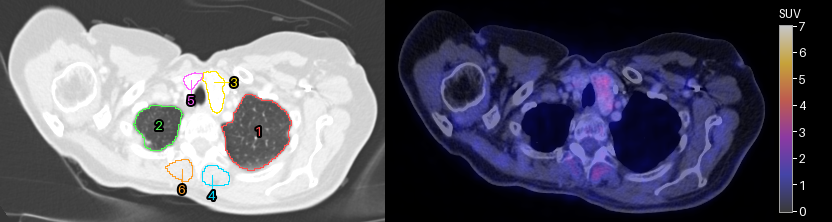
PET/CT with FDG, axial slice (lung window); left: CT; right: fused PET/CT.
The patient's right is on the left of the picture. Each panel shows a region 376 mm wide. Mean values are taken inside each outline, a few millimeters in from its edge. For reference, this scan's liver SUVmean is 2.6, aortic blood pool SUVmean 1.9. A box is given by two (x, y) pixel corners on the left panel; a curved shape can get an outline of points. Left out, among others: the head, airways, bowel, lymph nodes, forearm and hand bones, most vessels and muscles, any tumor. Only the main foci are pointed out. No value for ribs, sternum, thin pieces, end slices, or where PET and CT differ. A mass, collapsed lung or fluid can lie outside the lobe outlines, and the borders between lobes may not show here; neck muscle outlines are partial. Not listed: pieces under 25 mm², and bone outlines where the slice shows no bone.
Level of the thoracic inlet.
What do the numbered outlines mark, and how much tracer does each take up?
1: left upper lobe, SUVmean 0.5, well below the liver
2: right upper lobe, SUVmean 0.6, well below the liver
3: left thyroid lobe, SUVmean 2.2, below the liver
4: left deep back muscles, SUVmean 1.6
5: right thyroid lobe
6: right deep back muscles, SUVmean 1.4
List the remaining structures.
Left clavicle: (233, 67)-(252, 82)
Right clavicle: (122, 81)-(143, 104)
Right humerus: (52, 62)-(96, 111); SUVmean 0.4
Left scapula: outline (322, 115) (330, 117) (332, 121) (320, 129) (321, 146) (311, 161) (311, 173) (316, 183) (310, 185) (309, 177) (303, 172) (267, 192) (267, 188) (289, 178) (293, 170) (306, 166) (316, 147) (316, 121)
Right scapula: (91, 106)-(110, 128) and (45, 112)-(63, 136); SUVmean 0.7
Vertebrae (parts of two levels): (185, 117)-(217, 139) and (181, 143)-(206, 174) and (205, 148)-(229, 167) and (169, 151)-(183, 162); SUVmean 1.5
Right ribs: (133, 103)-(146, 111) and (121, 122)-(131, 134) and (132, 146)-(171, 158)
Left ribs: (258, 92)-(277, 99) and (290, 111)-(300, 127) and (290, 135)-(297, 151) and (220, 143)-(225, 155) and (239, 165)-(281, 181)